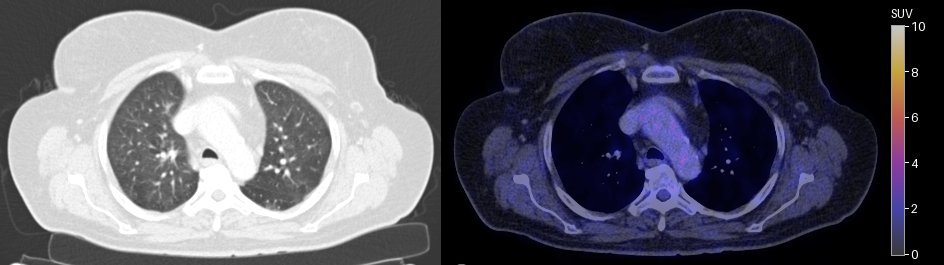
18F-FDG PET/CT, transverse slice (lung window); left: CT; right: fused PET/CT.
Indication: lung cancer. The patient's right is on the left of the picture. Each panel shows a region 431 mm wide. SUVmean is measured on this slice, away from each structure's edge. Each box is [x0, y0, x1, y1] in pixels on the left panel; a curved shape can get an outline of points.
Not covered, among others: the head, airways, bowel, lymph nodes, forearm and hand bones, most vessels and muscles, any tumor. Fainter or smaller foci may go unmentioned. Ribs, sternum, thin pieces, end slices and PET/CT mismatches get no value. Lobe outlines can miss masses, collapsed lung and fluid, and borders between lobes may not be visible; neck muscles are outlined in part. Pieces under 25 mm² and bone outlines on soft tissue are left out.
Chest.
Anatomy and uptake:
Left lower lobe: [240, 182, 303, 210]; SUVmean 0.4
Left upper lobe: [247, 80, 330, 196]; SUVmean 0.6
Right upper lobe: [106, 71, 198, 212]; SUVmean 0.6
Aorta: [199, 102, 255, 179]; SUVmean 1.9
Left deep back muscles: [222, 210, 255, 230]; SUVmean 0.8
Right deep back muscles: [182, 211, 212, 230]; SUVmean 0.9
Left scapula: outline 357,173 365,174 368,178 356,186 352,197 323,218 315,230 303,230 306,225 316,222 349,197
Right scapula: outline 76,174 82,176 90,201 128,225 132,229 131,232 121,232 112,217 96,209 87,201 82,188 68,179 70,175
Sternum: [198, 65, 233, 82]
Vertebrae (parts of two levels): [211, 165, 225, 169] and [188, 169, 250, 215] and [214, 218, 219, 229]
Right ribs: [150, 66, 172, 73] and [99, 125, 105, 170] and [183, 184, 202, 211] and outline 111,187 115,188 143,213 156,217 166,216 166,218 148,219 130,212 116,198
Left ribs: [256, 71, 287, 84] and [330, 117, 338, 156] and outline 330,174 326,189 315,203 287,218 254,212 234,192 235,186 262,210 279,214 293,213